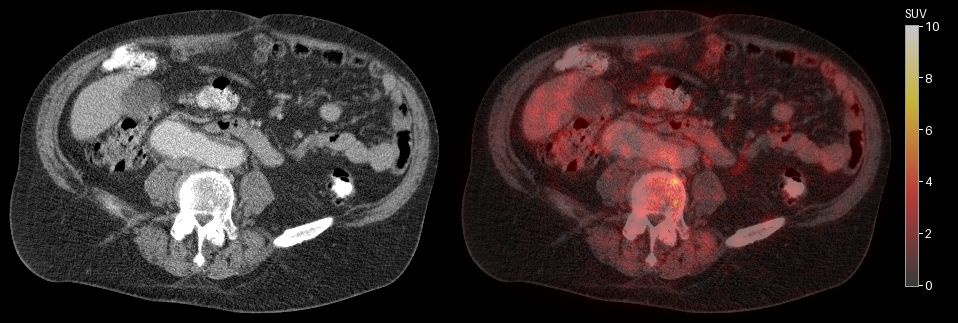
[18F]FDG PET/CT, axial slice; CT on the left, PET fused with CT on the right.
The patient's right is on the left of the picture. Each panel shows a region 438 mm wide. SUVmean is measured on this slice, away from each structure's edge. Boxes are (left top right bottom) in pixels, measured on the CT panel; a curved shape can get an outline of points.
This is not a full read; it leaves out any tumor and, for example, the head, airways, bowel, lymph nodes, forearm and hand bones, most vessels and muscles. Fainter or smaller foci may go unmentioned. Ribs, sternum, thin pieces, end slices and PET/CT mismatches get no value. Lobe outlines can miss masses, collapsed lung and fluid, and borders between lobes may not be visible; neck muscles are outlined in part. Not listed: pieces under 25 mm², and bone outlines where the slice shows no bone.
Level of the iliac crests.
Gallbladder (122 82 159 116): SUVmean 1.3. Liver, (71 74 131 139), SUVmean 2.4. The aorta is at (209 145 245 168), SUVmean 2.6. The inferior vena cava is at (169 157 195 168). The left deep back muscles are at (208 236 267 278), SUVmean 1.6. The right deep back muscles are at (137 228 195 273), SUVmean 1.2. Left psoas, (240 173 271 215), SUVmean 1.2. The right psoas is at (146 163 175 204), SUVmean 1.1. Left ilium (272 217 333 247): SUVmean 1.4. Right ilium at (102 196 121 215). Vertebrae (parts of two levels), (171 171 235 250) and (180 223 193 238) and (208 226 219 244) and (196 253 202 264), SUVmean 3.2.